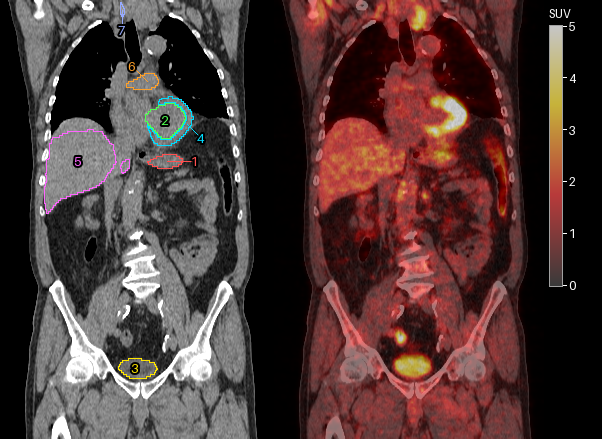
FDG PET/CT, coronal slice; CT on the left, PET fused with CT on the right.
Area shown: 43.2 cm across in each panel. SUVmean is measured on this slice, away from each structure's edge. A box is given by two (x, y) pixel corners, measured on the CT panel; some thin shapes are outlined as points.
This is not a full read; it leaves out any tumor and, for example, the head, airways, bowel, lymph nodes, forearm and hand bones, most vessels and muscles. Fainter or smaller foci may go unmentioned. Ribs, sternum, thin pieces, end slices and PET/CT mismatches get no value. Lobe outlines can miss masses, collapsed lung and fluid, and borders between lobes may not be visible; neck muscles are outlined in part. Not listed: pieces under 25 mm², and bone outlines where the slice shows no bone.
The plane lies in the middle of the trunk.
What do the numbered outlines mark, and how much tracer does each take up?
1: stomach with its contents, mean SUV 1.9
2: left ventricle, mean SUV 2.9
3: bladder, SUV up to 4.5 here
4: heart muscle, mean SUV 3.3
5: liver, mean SUV 2.0
6: pulmonary artery, mean SUV 1.3
7: right lobe of the thyroid
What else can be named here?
Left adrenal: (147, 186)-(158, 202)
Left kidney: (177, 219)-(184, 226)
Right kidney: (75, 216)-(82, 226)
Lower lobe of the right lung: (51, 103)-(110, 130); mean SUV 0.5
Middle lobe of the right lung: (53, 92)-(109, 113); mean SUV 0.6
Upper lobe of the left lung: (154, 17)-(227, 117); mean SUV 0.5
Upper lobe of the right lung: (55, 23)-(125, 100); mean SUV 0.4
Pancreas: (173, 169)-(187, 175)
Left lobe of the thyroid: (136, 9)-(141, 27) and (142, 0)-(147, 8)
Right atrium: (111, 105)-(146, 143); mean SUV 1.2
Aorta: (123, 178)-(141, 228) and (145, 36)-(165, 53) and (126, 94)-(146, 113); mean SUV 1.4
Left iliac artery: outline (159, 296) (164, 302) (168, 322) (171, 326) (164, 350) (162, 345) (168, 333) (168, 328) (164, 324) (161, 311) (159, 310)
Right iliac artery: (116, 306)-(127, 320)
Right external iliac artery: (115, 328)-(118, 335)
Left iliac vein: (147, 296)-(158, 314); mean SUV 0.9
Left external iliac vein: (168, 334)-(176, 350)
Right iliac vein: (118, 291)-(129, 309) and (109, 319)-(117, 335); mean SUV 1.1
IVC: outline (115, 131) (121, 137) (132, 141) (134, 149) (130, 152) (129, 158) (122, 160) (119, 165) (120, 181) (113, 199) (108, 232) (104, 218) (106, 196) (104, 182) (117, 162) (114, 149); mean SUV 1.4
Portal or splenic vein: (164, 176)-(172, 179)
Left gluteus medius: (224, 296)-(242, 365); mean SUV 0.8
Right gluteus medius: (35, 298)-(54, 372); mean SUV 0.8
Left gluteus minimus: (212, 315)-(229, 369); mean SUV 0.9
Right gluteus minimus: (53, 308)-(67, 361); mean SUV 0.9
Left iliopsoas muscle: outline (149, 235) (155, 236) (162, 254) (176, 272) (186, 298) (189, 317) (195, 311) (205, 310) (210, 296) (215, 291) (215, 299) (209, 314) (197, 328) (191, 342) (185, 346) (180, 346) (175, 330) (169, 322) (168, 311) (161, 292) (161, 272) (155, 262) (156, 250) (149, 241) and (204, 375)-(220, 404); mean SUV 1.0
Right iliopsoas muscle: (67, 274)-(119, 346) and (67, 390)-(78, 406); mean SUV 0.9
Left pelvic bone: outline (222, 280) (228, 283) (231, 294) (228, 295) (221, 306) (210, 328) (209, 339) (207, 340) (209, 341) (209, 357) (194, 361) (191, 366) (191, 372) (183, 378) (178, 378) (177, 380) (172, 374) (168, 374) (147, 399) (144, 399) (142, 397) (142, 383) (158, 377) (167, 369) (180, 349) (192, 344) (200, 326) (210, 314); mean SUV 1.0
Right iliac bone, acetabulum and superior pubic ramus: outline (55, 280) (61, 281) (64, 301) (85, 334) (86, 339) (102, 351) (113, 370) (120, 377) (130, 383) (137, 383) (138, 395) (134, 399) (116, 382) (113, 374) (107, 374) (104, 378) (100, 378) (95, 372) (92, 372) (85, 361) (77, 359) (70, 354) (72, 338) (68, 331) (65, 317) (49, 290); mean SUV 1.1
Left clavicle: (167, 0)-(172, 1)
Right clavicle: (82, 0)-(92, 10); mean SUV 0.6
Left femur: (191, 360)-(210, 382); mean SUV 0.5
Right femur: (64, 356)-(91, 384) and (51, 413)-(69, 438); mean SUV 0.5
Right humerus: (34, 0)-(43, 18)
Vertebrae (parts of three levels): (130, 231)-(141, 237) and (126, 242)-(146, 254) and (123, 255)-(158, 282) and (123, 283)-(158, 301); mean SUV 1.4
Right ribs: (88, 21)-(100, 27) and (72, 38)-(80, 46) and (61, 56)-(67, 65) and (53, 77)-(58, 85) and (49, 96)-(54, 104) and (46, 113)-(50, 123) and (45, 131)-(50, 140) and (42, 150)-(47, 160) and (39, 174)-(44, 183) and (40, 206)-(43, 215)
Left ribs: (169, 13)-(182, 20) and (192, 30)-(199, 37) and (204, 49)-(212, 57) and (217, 69)-(223, 78) and (222, 88)-(226, 98) and (226, 107)-(232, 115) and (230, 124)-(235, 134) and (233, 146)-(237, 157) and (235, 173)-(238, 181) and (238, 210)-(242, 218)
Increased uptake in or close to the bladder lies at (122, 362)-(132, 369), (134, 360)-(138, 365) and (142, 358)-(150, 372); highest among them: SUV up to 4.5 here.
A focus of increased uptake lies in the lower neck or upper chest, left of the midline, next to the left lobe of the thyroid, at (137, 6)-(151, 29); SUV up to 4.5 here. There is a focus of increased uptake at the level of the lower neck, 12 cm right of the midline (SUV up to 3.3 here), at (52, 0)-(56, 5).
Further areas of uptake in the abdomen or pelvis: (123, 334)-(129, 340); peak above the display maximum of SUV 5.